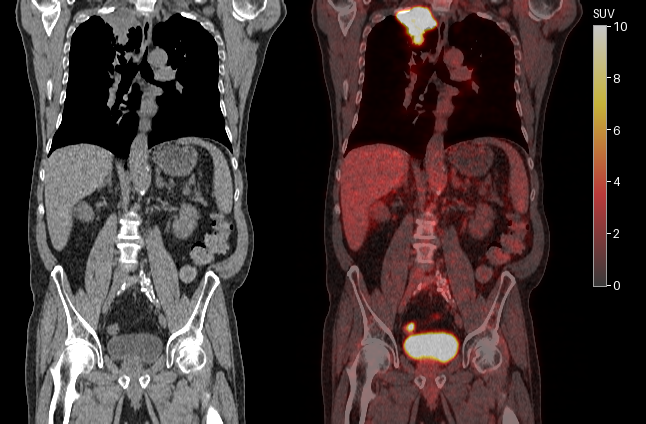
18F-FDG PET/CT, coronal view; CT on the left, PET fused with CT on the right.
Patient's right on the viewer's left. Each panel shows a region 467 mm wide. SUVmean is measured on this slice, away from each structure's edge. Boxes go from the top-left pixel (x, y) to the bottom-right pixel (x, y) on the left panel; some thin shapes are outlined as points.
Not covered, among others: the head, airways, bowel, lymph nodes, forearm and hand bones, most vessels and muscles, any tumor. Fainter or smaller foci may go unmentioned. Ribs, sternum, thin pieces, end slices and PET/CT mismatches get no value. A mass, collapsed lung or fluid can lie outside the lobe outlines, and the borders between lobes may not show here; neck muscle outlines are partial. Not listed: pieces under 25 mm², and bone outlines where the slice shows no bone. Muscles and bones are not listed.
The plane lies in the middle of the trunk.
[{"structure": "left adrenal gland", "location": "(155, 169) to (169, 188)"}, {"structure": "right adrenal gland", "location": "(101, 171) to (111, 188)"}, {"structure": "urinary bladder", "location": "(107, 334) to (161, 363)", "uptake": "peak over SUV 10, where the scale ends"}, {"structure": "left kidney", "location": "(172, 204) to (197, 237)"}, {"structure": "right kidney", "location": "(76, 203) to (92, 220)"}, {"structure": "liver", "location": "(45, 144) to (112, 250)", "uptake": "SUVmean about 2.4"}, {"structure": "left lower lobe", "location": "(148, 96) to (231, 151)", "uptake": "SUVmean about 0.3"}, {"structure": "right lower lobe", "location": "(49, 90) to (137, 157) and (128, 94) to (139, 110) and (134, 86) to (136, 89)", "uptake": "SUVmean about 0.4"}, {"structure": "right middle lobe", "location": "(64, 88) to (106, 104)"}, {"structure": "left upper lobe", "location": "(153, 15) to (219, 108)", "uptake": "SUVmean about 0.4"}, {"structure": "right upper lobe", "location": "(66, 17) to (140, 95)", "uptake": "SUVmean about 0.4"}, {"structure": "pancreas", "location": "(192, 193) to (206, 205)"}, {"structure": "spleen", "location": "outline (185, 137) (195, 137) (205, 143) (212, 144) (225, 159) (231, 182) (231, 207) (228, 213) (220, 209) (216, 202) (215, 191) (213, 190) (213, 173) (215, 171) (213, 170) (210, 152) (198, 143) (177, 143) (179, 139) (184, 139)", "uptake": "SUVmean about 1.7"}, {"structure": "stomach", "location": "(152, 143) to (197, 175)", "uptake": "SUVmean about 1.1"}, {"structure": "left atrium", "location": "(140, 99) to (151, 112)"}, {"structure": "aorta", "location": "(129, 133) to (150, 194) and (149, 51) to (167, 65)", "uptake": "SUVmean about 1.9"}, {"structure": "left iliac artery", "location": "(139, 272) to (159, 307)", "uptake": "SUVmean about 2.4"}, {"structure": "right common iliac artery", "location": "(121, 283) to (124, 288)"}, {"structure": "left common iliac vein", "location": "(123, 274) to (137, 284)"}, {"structure": "left iliac vein", "location": "(158, 313) to (165, 327)"}, {"structure": "right iliac vein", "location": "outline (114, 274) (122, 274) (122, 282) (118, 285) (108, 309) (106, 312) (102, 312) (102, 306) (109, 294)", "uptake": "SUVmean about 1.9"}, {"structure": "portal and splenic vein", "location": "(182, 188) to (189, 194)"}, {"structure": "pulmonary artery", "location": "(157, 69) to (174, 80)", "uptake": "SUVmean about 1.6"}]
Increased uptake in the chest, right of the midline, next to the right upper lobe covers (99, 6) to (141, 46) (peak over SUV 10, where the scale ends).
Further areas of uptake in the abdomen or pelvis: (109, 323) to (118, 331); peak over SUV 10, where the scale ends.